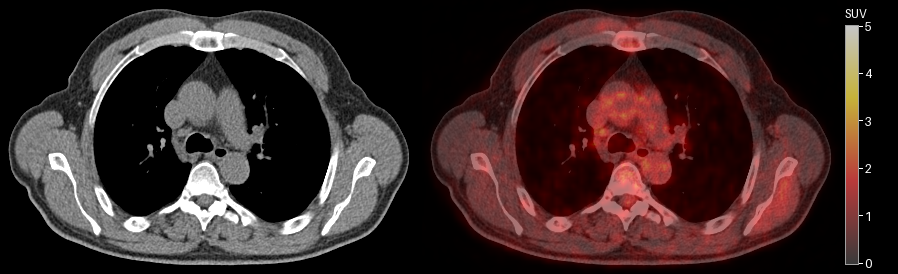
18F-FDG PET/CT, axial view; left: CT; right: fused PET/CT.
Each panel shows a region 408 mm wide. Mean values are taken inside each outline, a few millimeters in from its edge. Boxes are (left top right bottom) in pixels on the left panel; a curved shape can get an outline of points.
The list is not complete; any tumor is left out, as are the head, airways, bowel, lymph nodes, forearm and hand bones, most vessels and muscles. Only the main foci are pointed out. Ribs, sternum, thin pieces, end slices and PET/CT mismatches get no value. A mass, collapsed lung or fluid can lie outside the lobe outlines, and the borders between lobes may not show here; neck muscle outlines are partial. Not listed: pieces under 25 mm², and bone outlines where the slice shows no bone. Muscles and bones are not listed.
Thoracic level.
Outlined structures:
Left lower lobe: (231 168 319 221); SUVmean 0.5
Right lower lobe: outline 186,176 181,190 156,209 147,213 145,210 142,215 123,209 122,205 156,196
Left upper lobe: (217 50 329 184); SUVmean 0.4
Right upper lobe: (94 47 204 206); SUVmean 0.5
Aorta: (179 82 215 120) and (220 153 249 184); SUVmean 1.6
Pulmonary artery: (217 90 250 149); SUVmean 1.4